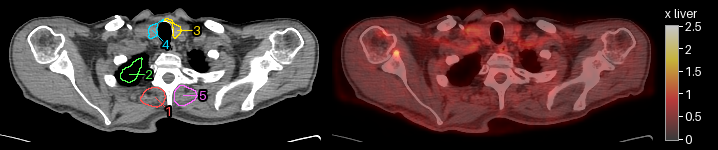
FDG PET/CT, axial slice; CT on the left, PET fused with CT on the right.
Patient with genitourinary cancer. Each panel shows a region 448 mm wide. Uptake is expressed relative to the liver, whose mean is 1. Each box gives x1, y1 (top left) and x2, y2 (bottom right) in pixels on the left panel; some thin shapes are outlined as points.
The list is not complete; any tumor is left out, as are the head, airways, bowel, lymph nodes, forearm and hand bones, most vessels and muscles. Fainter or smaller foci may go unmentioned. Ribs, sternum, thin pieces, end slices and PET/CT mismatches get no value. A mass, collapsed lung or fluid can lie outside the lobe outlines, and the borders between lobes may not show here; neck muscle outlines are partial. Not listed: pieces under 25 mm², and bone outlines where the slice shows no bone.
The slice passes through the thoracic inlet.
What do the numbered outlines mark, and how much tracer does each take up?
1: right deep back muscles, mean uptake 0.5 times the liver's
2: right upper lobe
3: left thyroid lobe
4: right thyroid lobe
5: left deep back muscles, mean uptake 0.5 times the liver's
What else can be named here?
Left clavicle: x1=205 y1=20 x2=223 y2=33; mean uptake 0.4 times the liver's
Right clavicle: x1=105 y1=17 x2=124 y2=30; mean uptake 0.5 times the liver's
Left humerus: x1=268 y1=28 x2=303 y2=64; mean uptake 0.4 times the liver's
Right humerus: x1=27 y1=26 x2=64 y2=63; mean uptake 0.5 times the liver's
Left scapula: outline 266,51 282,67 272,69 267,73 266,82 254,94 252,107 241,108 251,90 251,84 247,82 225,91 217,107 217,93 221,88 244,79 250,72 250,57 262,56; mean uptake 0.4 times the liver's
Right scapula: outline 63,50 72,63 77,88 91,104 104,113 109,121 108,124 103,115 83,98 66,75 50,68 50,64; mean uptake 0.5 times the liver's
Vertebrae (parts of two levels): x1=155 y1=54 x2=179 y2=65 and outline 159,68 178,69 183,76 194,80 177,84 171,94 170,108 167,105 166,92 161,87 153,85 152,82; mean uptake 0.6 times the liver's
Right ribs: x1=114 y1=55 x2=126 y2=64 and x1=148 y1=65 x2=155 y2=73 and x1=105 y1=75 x2=114 y2=86
Left ribs: x1=208 y1=50 x2=218 y2=57 and x1=181 y1=67 x2=223 y2=81